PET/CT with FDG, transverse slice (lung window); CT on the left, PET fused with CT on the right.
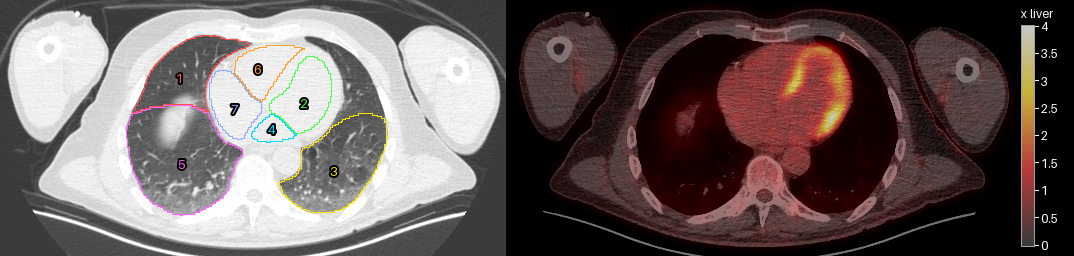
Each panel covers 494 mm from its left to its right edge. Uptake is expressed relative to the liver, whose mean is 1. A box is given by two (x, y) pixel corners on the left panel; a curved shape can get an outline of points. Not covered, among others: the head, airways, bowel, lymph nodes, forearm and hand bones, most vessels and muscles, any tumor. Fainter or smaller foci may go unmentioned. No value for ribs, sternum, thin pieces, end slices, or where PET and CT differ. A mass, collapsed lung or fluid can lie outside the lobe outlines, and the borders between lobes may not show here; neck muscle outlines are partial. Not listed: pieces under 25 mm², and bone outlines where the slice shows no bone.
The slice passes through the chest.
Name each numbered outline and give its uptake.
1: right middle lobe, mean uptake 0.2 times the liver's
2: left ventricle, mean uptake 1.2 times the liver's
3: left lower lobe, mean uptake 0.3 times the liver's
4: left atrium, mean uptake 0.9 times the liver's
5: right lower lobe, mean uptake 0.3 times the liver's
6: right ventricle, mean uptake 0.9 times the liver's
7: right atrium, mean uptake 0.9 times the liver's
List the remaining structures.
Left upper lobe: outline (306, 36) (317, 36) (337, 44) (363, 64) (377, 90) (384, 117) (372, 112) (358, 112) (333, 124) (344, 103) (341, 72) (332, 55) (307, 42); mean uptake 0.2 times the liver's
Myocardium: outline (305, 48) (317, 48) (333, 60) (341, 77) (341, 101) (330, 124) (321, 133) (311, 138) (298, 138) (297, 134) (311, 130) (320, 122) (331, 102) (332, 79) (325, 62) (317, 56) (306, 55) (297, 63) (288, 86) (270, 100) (268, 109) (265, 99) (286, 65); mean uptake 2.3 times the liver's
Aorta: (273, 147)-(300, 177); mean uptake 0.8 times the liver's
Left deep back muscles: (257, 211)-(302, 232); mean uptake 0.3 times the liver's
Right deep back muscles: (209, 211)-(247, 230); mean uptake 0.3 times the liver's
Left humerus: (446, 57)-(468, 82); mean uptake 0.1 times the liver's
Right humerus: (37, 36)-(62, 62); mean uptake 0.2 times the liver's
Sternum: (242, 28)-(280, 41)
Vertebrae (parts of two levels): (223, 156)-(282, 215) and (249, 208)-(259, 226); mean uptake 0.8 times the liver's
Right ribs: (129, 77)-(144, 109) and (117, 127)-(125, 147) and (120, 156)-(130, 178) and outline (234, 185) (236, 194) (218, 215) (193, 223) (178, 221) (182, 217) (211, 207) (225, 197) and (132, 188)-(153, 213)
Left ribs: (335, 39)-(358, 55) and (379, 88)-(391, 121) and (385, 139)-(394, 161) and (372, 167)-(385, 187) and outline (274, 185) (278, 192) (295, 207) (313, 214) (317, 219) (301, 219) (286, 213) (271, 194) and (337, 197)-(365, 221)